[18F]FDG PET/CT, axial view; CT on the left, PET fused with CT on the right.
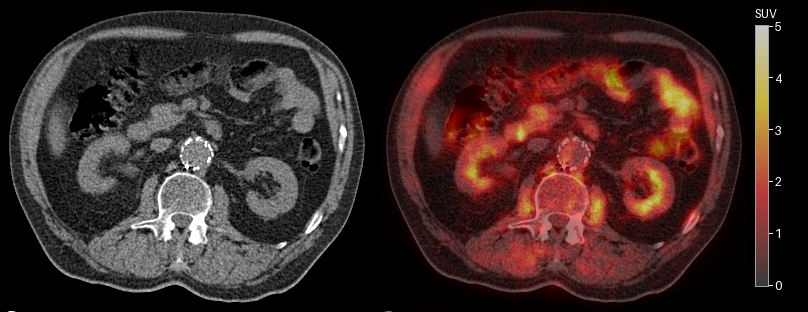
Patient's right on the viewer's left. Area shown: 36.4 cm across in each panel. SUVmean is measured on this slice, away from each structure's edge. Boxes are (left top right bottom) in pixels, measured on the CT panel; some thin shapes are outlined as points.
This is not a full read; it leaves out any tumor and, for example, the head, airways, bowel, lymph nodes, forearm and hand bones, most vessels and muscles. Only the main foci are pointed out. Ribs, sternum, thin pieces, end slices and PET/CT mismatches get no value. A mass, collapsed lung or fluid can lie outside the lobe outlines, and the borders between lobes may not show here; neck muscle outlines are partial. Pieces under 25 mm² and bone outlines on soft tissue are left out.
The slice passes through the abdomen.
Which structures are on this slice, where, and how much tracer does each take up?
On this slice:
- Left kidney: (245 156 298 217); SUVmean 2.3
- Right kidney: (77 135 130 192); SUVmean 1.9
- Liver: (48 115 64 154)
- Pancreas: (151 104 182 129); SUVmean 2.2
- Aorta: (180 138 211 168); SUVmean 1.4
- Inferior vena cava: (151 138 170 151)
- Left deep back muscles: (189 236 267 283); SUVmean 0.9
- Right deep back muscles: (94 232 173 274); SUVmean 1.2
- Left psoas: (214 187 227 221); SUVmean 3.0
- Right psoas: (140 179 153 214); SUVmean 2.3
- Vertebrae (parts of two levels): (132 172 211 243) and (189 234 195 242); SUVmean 1.6
- Left ribs: (340 125 345 149) and (306 212 322 232) and (278 242 285 246)